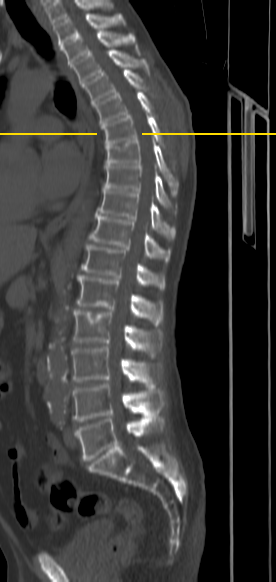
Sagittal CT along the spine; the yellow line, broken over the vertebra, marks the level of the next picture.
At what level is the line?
The line crosses the T7 vertebral body.
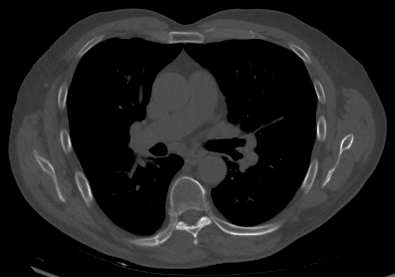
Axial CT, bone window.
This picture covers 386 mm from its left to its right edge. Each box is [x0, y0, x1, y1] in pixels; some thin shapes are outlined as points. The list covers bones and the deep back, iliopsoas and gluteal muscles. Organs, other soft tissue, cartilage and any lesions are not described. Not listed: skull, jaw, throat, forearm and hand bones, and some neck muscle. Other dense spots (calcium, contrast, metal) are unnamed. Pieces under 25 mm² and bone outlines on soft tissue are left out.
T7 vertebra: [170, 176, 206, 215] and [176, 220, 210, 236]. Part of T8 at [199, 217, 208, 221]. Left 3rd rib at [249, 31, 263, 38]. The left 4th rib is at [292, 45, 310, 63]. The left 5th rib is at [315, 82, 325, 103]. Left 6th rib at [317, 118, 325, 141]. Left 7th rib: [301, 161, 317, 194]. Left 8th rib at outline 208,207 216,217 232,225 278,225 269,232 258,235 232,234 223,231 213,222. The right 4th rib is at [76, 37, 101, 58]. Right 5th rib: [58, 86, 66, 110]. Right 6th rib: [60, 131, 71, 154]. Right 7th rib: [76, 173, 92, 207]. The right 8th rib is at outline 169,213 174,215 175,222 169,236 163,242 150,246 128,241 155,236 169,224. Sternum: [167, 32, 202, 42]. Left scapula: outline 349,134 353,136 351,145 341,153 329,180 323,185 328,171 337,160 341,140. Right scapula: outline 34,151 53,167 64,200 59,197 51,176 37,162. Left deep back muscles at [200, 229, 234, 248]. Right deep back muscles at [164, 232, 190, 254].